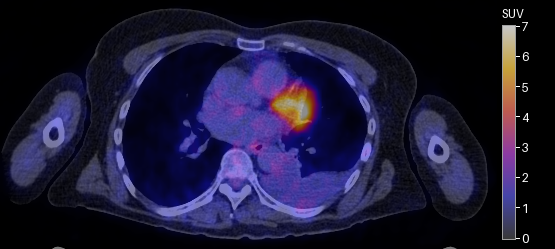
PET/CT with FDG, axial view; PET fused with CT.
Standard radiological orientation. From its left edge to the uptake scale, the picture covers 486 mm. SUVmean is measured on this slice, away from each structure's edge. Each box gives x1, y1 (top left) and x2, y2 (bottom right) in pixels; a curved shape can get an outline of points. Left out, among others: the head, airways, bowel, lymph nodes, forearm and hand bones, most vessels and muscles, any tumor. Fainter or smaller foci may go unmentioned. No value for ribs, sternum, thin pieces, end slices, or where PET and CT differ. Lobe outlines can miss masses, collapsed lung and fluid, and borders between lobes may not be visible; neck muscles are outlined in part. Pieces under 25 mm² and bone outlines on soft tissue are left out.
Thoracic level.
[{"structure": "left lower lobe", "location": "x1=283 y1=137 x2=299 y2=146 and x1=300 y1=147 x2=308 y2=158"}, {"structure": "right lower lobe", "location": "x1=123 y1=132 x2=230 y2=205 and x1=197 y1=130 x2=208 y2=137", "uptake": "SUVmean 0.7"}, {"structure": "right middle lobe", "location": "x1=124 y1=99 x2=200 y2=135", "uptake": "SUVmean 0.5"}, {"structure": "left upper lobe", "location": "x1=284 y1=52 x2=365 y2=175", "uptake": "SUVmean 0.6"}, {"structure": "right upper lobe", "location": "x1=127 y1=44 x2=239 y2=117", "uptake": "SUVmean 0.4"}, {"structure": "left atrium", "location": "x1=215 y1=109 x2=277 y2=142", "uptake": "SUVmean 1.6"}, {"structure": "aorta", "location": "x1=212 y1=69 x2=253 y2=105 and x1=257 y1=146 x2=283 y2=172", "uptake": "SUVmean 1.5"}, {"structure": "junction of the right ventricular outflow tract and the main pulmonary artery", "location": "x1=252 y1=61 x2=285 y2=94", "uptake": "SUVmean 1.6"}, {"structure": "left deep back muscles", "location": "x1=238 y1=199 x2=276 y2=222", "uptake": "SUVmean 0.9"}, {"structure": "right deep back muscles", "location": "x1=197 y1=198 x2=230 y2=222", "uptake": "SUVmean 1.0"}, {"structure": "left humerus", "location": "x1=428 y1=136 x2=449 y2=163", "uptake": "SUVmean 0.8"}, {"structure": "right humerus", "location": "x1=43 y1=118 x2=63 y2=148", "uptake": "SUVmean 0.9"}, {"structure": "sternum", "location": "x1=237 y1=38 x2=264 y2=50"}, {"structure": "vertebrae (parts of two levels)", "location": "x1=220 y1=149 x2=253 y2=178 and x1=221 y1=184 x2=230 y2=188 and x1=243 y1=186 x2=250 y2=189 and x1=220 y1=187 x2=250 y2=208", "uptake": "SUVmean 1.7"}, {"structure": "right ribs", "location": "x1=137 y1=58 x2=159 y2=86 and x1=120 y1=101 x2=128 y2=118 and x1=115 y1=129 x2=120 y2=145 and x1=117 y1=152 x2=123 y2=168 and outline 218,174 221,181 206,203 177,214 158,212 160,209 177,207 197,198 214,183 and x1=124 y1=175 x2=136 y2=197"}, {"structure": "left ribs", "location": "x1=338 y1=69 x2=354 y2=85 and x1=360 y1=96 x2=368 y2=111 and x1=368 y1=119 x2=374 y2=134 and x1=361 y1=144 x2=370 y2=160 and x1=345 y1=170 x2=357 y2=192 and outline 253,177 270,197 281,204 294,209 322,208 311,215 295,215 278,210 261,201 251,184"}]